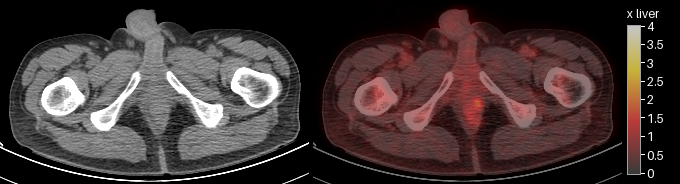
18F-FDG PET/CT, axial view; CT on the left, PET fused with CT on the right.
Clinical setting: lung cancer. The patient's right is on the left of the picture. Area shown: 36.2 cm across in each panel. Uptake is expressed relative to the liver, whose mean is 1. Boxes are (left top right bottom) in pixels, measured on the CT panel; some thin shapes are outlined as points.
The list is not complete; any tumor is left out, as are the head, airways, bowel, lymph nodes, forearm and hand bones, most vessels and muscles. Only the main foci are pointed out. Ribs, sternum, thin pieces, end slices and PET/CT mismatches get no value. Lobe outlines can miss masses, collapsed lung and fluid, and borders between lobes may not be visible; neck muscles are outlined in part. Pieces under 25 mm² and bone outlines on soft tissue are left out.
The slice passes through the pelvis.
| Structure | Location | Uptake |
|---|---|---|
| left gluteus maximus | (180 112 276 159) | about 0.3 x liver |
| right gluteus maximus | (41 124 144 160) | about 0.4 x liver |
| left iliopsoas muscle | (222 57 242 71) | about 0.4 x liver |
| right iliopsoas muscle | (69 69 84 83) | - |
| left ischiopubic ramus and ischium | outline 167,71 194,98 222,107 221,117 213,127 204,124 192,104 172,87 165,76 | about 0.7 x liver |
| right ischiopubic ramus and ischium | outline 135,72 140,74 140,78 121,103 114,123 107,130 98,129 91,120 91,114 113,103 | about 0.7 x liver |
| left femur | (231 67 278 107) | about 0.5 x liver |
| right femur | (40 77 82 116) | about 0.8 x liver |